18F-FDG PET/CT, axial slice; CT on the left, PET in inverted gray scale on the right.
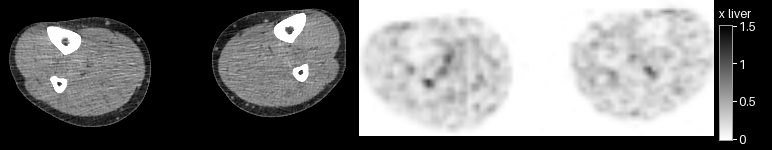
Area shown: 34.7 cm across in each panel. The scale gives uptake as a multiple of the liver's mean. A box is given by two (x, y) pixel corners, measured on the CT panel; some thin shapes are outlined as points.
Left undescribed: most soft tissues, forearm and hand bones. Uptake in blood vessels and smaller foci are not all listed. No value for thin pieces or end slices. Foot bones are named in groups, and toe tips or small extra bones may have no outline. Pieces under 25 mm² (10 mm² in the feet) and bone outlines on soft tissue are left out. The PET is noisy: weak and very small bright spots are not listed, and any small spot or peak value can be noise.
Lower legs.
Outlined structures:
- Left fibula: (292, 64)-(308, 81)
- Right fibula: (50, 76)-(67, 92)
- Left tibia: (274, 13)-(305, 42); mean uptake 0.1 times the liver's
- Right tibia: (47, 26)-(81, 54); mean uptake 0.2 times the liver's